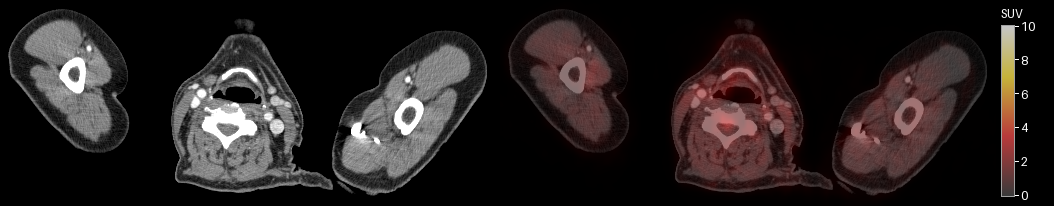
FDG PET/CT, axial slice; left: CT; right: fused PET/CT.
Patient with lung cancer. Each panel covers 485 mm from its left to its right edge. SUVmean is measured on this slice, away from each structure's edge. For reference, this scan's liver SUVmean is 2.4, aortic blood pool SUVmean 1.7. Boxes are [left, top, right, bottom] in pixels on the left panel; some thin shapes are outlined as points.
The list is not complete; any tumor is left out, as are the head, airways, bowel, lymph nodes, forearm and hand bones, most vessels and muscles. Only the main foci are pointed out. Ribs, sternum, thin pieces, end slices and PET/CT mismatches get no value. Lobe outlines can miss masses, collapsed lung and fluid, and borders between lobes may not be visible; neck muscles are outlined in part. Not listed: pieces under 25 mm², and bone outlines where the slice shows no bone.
Level of the middle cervical spine.
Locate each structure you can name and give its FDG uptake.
Left humerus, [394, 97, 423, 134], SUVmean 1.1. The right humerus is at [60, 57, 85, 93], SUVmean 0.8. Cervical vertebra at [203, 108, 256, 147].